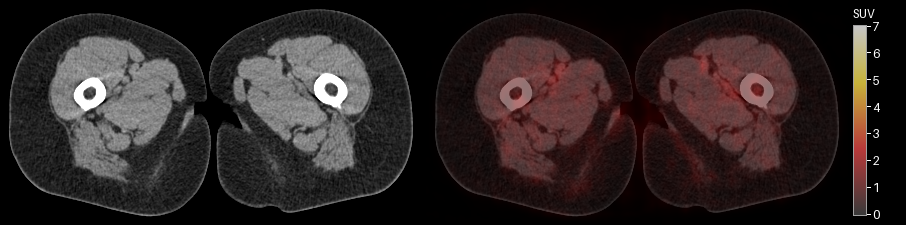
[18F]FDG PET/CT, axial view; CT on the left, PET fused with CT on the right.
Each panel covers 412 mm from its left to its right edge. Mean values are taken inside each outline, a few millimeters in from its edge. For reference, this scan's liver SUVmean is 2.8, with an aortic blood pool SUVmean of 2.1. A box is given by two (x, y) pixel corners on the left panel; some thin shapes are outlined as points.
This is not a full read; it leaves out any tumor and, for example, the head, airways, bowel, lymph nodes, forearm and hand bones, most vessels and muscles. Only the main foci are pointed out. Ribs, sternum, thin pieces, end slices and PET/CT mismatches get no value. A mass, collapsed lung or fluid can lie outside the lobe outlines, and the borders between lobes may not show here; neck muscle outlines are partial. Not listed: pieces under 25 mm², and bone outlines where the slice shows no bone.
Level of the upper thighs, below the pelvic bones.
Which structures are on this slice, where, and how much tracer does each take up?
| Structure | Location | Uptake |
|---|---|---|
| left gluteus maximus | (323, 121)-(350, 165) | SUVmean 0.7 |
| right gluteus maximus | (72, 126)-(122, 174) | SUVmean 0.8 |
| left femur | (314, 73)-(347, 107) | SUVmean 1.0 |
| right femur | (74, 77)-(105, 110) | SUVmean 0.9 |